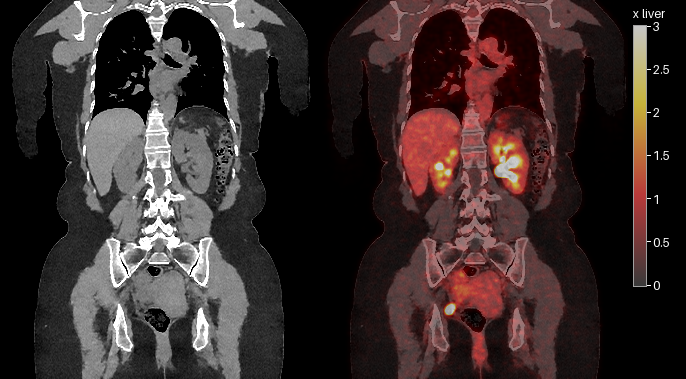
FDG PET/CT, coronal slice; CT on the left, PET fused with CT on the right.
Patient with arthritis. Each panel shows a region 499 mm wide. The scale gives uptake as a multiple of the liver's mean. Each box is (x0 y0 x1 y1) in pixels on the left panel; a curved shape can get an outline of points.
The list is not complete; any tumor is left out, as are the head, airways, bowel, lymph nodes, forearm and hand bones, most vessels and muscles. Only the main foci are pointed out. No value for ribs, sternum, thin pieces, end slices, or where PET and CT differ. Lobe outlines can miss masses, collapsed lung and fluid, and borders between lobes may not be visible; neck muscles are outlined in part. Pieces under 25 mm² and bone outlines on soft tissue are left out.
The plane lies in the middle of the trunk.
| Structure | Location | Uptake |
|---|---|---|
| left kidney | (174 129 212 192) | mean uptake 1.8 times the liver's |
| right kidney | (113 139 141 190) | mean uptake 1.8 times the liver's |
| liver | (87 108 142 194) | here 1.0 times the whole liver's mean |
| left lower lobe | (175 79 226 117) | mean uptake 0.2 times the liver's |
| right lower lobe | (93 56 154 120) | mean uptake 0.3 times the liver's |
| left upper lobe | (163 8 223 95) | mean uptake 0.2 times the liver's |
| right upper lobe | (95 10 153 77) | mean uptake 0.2 times the liver's |
| pancreas | (199 133 205 138) | - |
| spleen | (180 116 182 120) | - |
| left atrium | (157 74 170 87) | - |
| aorta | (163 93 176 119) and (168 38 181 50) | mean uptake 0.9 times the liver's |
| portal and splenic vein | (197 128 203 132) | - |
| pulmonary artery | (174 54 184 62) | - |
| left deep back muscles | (173 209 196 238) and (162 0 173 2) | - |
| right deep back muscles | (121 208 146 240) and (135 0 149 3) | mean uptake 0.2 times the liver's |
| left gluteus maximus | (216 265 245 375) | mean uptake 0.2 times the liver's |
| right gluteus maximus | (72 266 104 378) | mean uptake 0.2 times the liver's |
| left gluteus medius | (209 244 225 298) | mean uptake 0.3 times the liver's |
| right gluteus medius | (94 243 109 289) | mean uptake 0.2 times the liver's |
| left psoas | (175 179 178 185) | - |
| left ilium | (190 236 211 284) | mean uptake 0.4 times the liver's |
| left hip bone | (193 308 207 349) | mean uptake 0.4 times the liver's |
| right ilium | (105 238 127 285) | mean uptake 0.4 times the liver's |
| right hip bone | (113 304 131 350) | mean uptake 0.3 times the liver's |
| sacrum | (166 241 198 273) and (119 243 151 274) and (147 251 168 263) | mean uptake 0.3 times the liver's |
| left scapula | outline 198,0 209,1 210,3 224,3 225,1 235,0 235,2 234,3 234,7 235,8 235,19 237,20 239,23 243,23 243,25 239,25 238,27 235,27 234,25 234,21 233,20 234,19 234,11 230,7 229,7 228,5 226,5 223,3 207,3 206,2 199,2 | - |
| right scapula | outline 76,0 79,0 79,2 81,4 81,7 84,10 87,11 91,10 93,13 95,11 103,11 108,8 111,8 111,9 107,10 106,12 102,12 101,13 90,13 89,12 88,14 85,15 85,17 83,19 83,38 81,40 79,40 75,37 75,34 78,34 82,28 82,23 81,22 82,15 79,10 79,8 77,7 75,3 | - |
| vertebrae (parts of 12 levels) | (149 0 163 4) and (135 3 151 10) and outline 172,3 174,3 172,7 166,10 164,13 165,18 147,18 149,17 149,15 153,15 156,18 157,16 163,13 161,6 165,6 and (149 21 164 33) and (154 34 160 40) and (149 108 160 115) and (146 116 165 130) and (144 131 169 148) and (145 150 169 167) and (165 169 170 184) and (144 171 153 193) and (143 188 151 198) and outline 166,189 169,189 172,194 181,194 184,198 170,198 167,201 167,217 161,214 161,210 158,207 156,213 149,217 147,213 149,203 153,203 157,198 163,199 165,203 and (169 208 173 213) and (143 210 146 214) and (145 215 172 233) and (142 233 176 243) | mean uptake 0.6 times the liver's |
| right ribs | (127 6 130 8) and (103 18 111 27) and (96 33 101 40) and (93 48 96 58) and (91 65 95 74) and (90 81 93 92) and (90 100 93 112) and (85 123 88 133) and (82 145 84 155) and (87 171 88 179) | - |
| left ribs | (174 4 201 12) and (210 19 217 27) and (219 33 224 40) and (221 46 226 55) and (223 61 227 72) and (223 79 227 90) and (223 98 228 109) and (230 119 234 129) and (235 145 237 155) and (232 168 234 178) | - |
Increased uptake in or close to the left kidney lies at (178 144 197 154) and (178 155 204 187); highest among them: peak above 3 times the liver's mean, the top of the scale. On PET there is increased uptake at (118 163 126 169), (128 169 134 175) and (134 150 139 154), in or next to the right kidney (highest among them: peak above 3 times the liver's mean, the top of the scale).
There is also increased uptake at (128 304 138 314) (peak above 3 times the liver's mean, the top of the scale), outside the named organs.